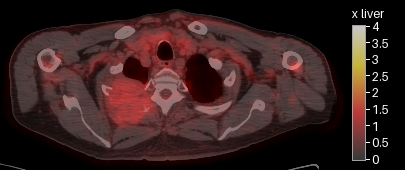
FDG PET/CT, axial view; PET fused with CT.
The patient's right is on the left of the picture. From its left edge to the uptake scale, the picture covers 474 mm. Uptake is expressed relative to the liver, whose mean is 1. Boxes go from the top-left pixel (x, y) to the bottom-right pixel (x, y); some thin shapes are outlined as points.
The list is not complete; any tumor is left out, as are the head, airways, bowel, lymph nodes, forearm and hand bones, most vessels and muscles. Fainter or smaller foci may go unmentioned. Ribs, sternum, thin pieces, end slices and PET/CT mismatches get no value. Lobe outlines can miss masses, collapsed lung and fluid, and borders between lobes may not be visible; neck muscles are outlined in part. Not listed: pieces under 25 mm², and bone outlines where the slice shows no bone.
Lower neck and top of the chest.
On this slice:
- Left upper lobe: (186, 56) to (218, 100); mean uptake 0.3 times the liver's
- Right upper lobe: (124, 60) to (146, 80)
- Left thyroid lobe: (166, 32) to (180, 42)
- Right thyroid lobe: (151, 32) to (165, 44)
- Left deep back muscles: (169, 104) to (191, 127); mean uptake 0.5 times the liver's
- Right deep back muscles: (140, 102) to (161, 128); mean uptake 0.6 times the liver's
- Left clavicle: (188, 22) to (207, 33); mean uptake 0.4 times the liver's
- Right clavicle: (115, 26) to (134, 38); mean uptake 0.3 times the liver's
- Left humerus: (282, 51) to (302, 69); mean uptake 0.5 times the liver's
- Right humerus: (37, 48) to (60, 72); mean uptake 0.6 times the liver's
- Left scapula: outline (257, 99) (263, 102) (264, 104) (263, 109) (261, 110) (254, 109) (251, 112) (252, 113) (249, 117) (239, 127) (229, 131) (220, 139) (220, 137) (228, 128) (233, 128) (239, 125) (247, 118) (246, 117) (249, 115) (250, 110)
- Right scapula: outline (64, 95) (75, 97) (86, 124) (91, 129) (94, 129) (94, 133) (107, 141) (108, 146) (96, 135) (92, 134) (83, 122) (77, 108) (69, 109) (66, 106)
- Vertebrae (parts of two levels): (154, 68) to (179, 82) and (151, 84) to (184, 112); mean uptake 0.6 times the liver's
- Right ribs: (110, 64) to (122, 73) and (102, 85) to (111, 94)
- Left ribs: (209, 59) to (220, 69) and (225, 72) to (235, 85) and (179, 82) to (187, 90) and (196, 102) to (230, 113)